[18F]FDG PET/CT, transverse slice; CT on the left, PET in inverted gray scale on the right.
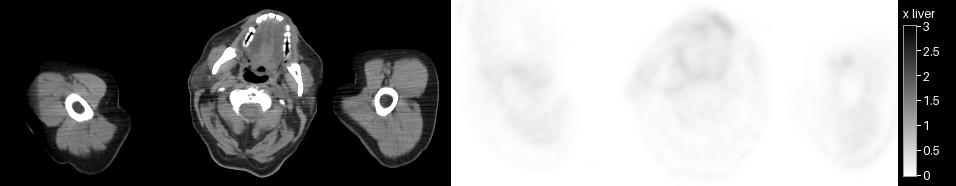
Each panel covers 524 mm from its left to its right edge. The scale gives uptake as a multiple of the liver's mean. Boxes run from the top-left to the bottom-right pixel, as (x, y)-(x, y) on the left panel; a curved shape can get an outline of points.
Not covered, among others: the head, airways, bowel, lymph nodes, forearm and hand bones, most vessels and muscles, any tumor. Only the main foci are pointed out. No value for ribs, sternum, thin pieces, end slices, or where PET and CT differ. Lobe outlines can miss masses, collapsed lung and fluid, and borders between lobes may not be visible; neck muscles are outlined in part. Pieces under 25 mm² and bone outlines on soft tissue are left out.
Level of the upper cervical spine.
| Structure | Location | Uptake |
|---|---|---|
| left humerus | (375, 87)-(397, 114) | mean uptake 0.1 times the liver's |
| right humerus | (65, 93)-(91, 120) | mean uptake 0.1 times the liver's |
| cervical vertebrae (parts of two levels) | (233, 89)-(264, 110) and (230, 90)-(236, 103) and (263, 95)-(269, 107) | mean uptake 0.1 times the liver's |